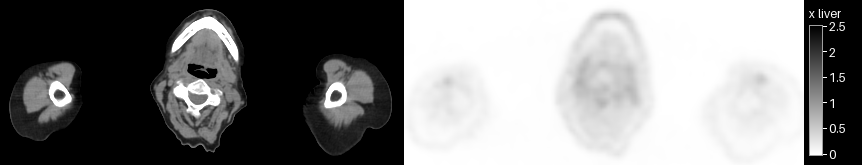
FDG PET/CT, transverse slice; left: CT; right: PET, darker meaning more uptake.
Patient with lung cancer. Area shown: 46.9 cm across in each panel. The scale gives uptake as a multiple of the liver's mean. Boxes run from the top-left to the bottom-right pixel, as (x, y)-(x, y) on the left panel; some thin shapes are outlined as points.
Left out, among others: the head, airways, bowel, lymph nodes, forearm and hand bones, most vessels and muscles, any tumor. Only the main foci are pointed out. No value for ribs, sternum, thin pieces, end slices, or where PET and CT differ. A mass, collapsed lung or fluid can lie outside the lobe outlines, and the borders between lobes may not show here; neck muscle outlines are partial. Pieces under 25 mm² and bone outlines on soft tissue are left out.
Level of the middle cervical spine.
Outlined structures:
- Left humerus: (325, 82)-(346, 107); about 0.2 x liver
- Right humerus: (49, 82)-(70, 106); about 0.2 x liver
- Cervical vertebra: (174, 79)-(221, 116); about 0.6 x liver